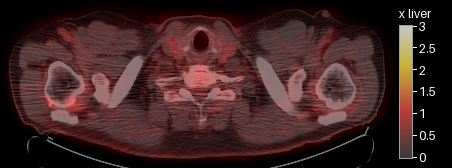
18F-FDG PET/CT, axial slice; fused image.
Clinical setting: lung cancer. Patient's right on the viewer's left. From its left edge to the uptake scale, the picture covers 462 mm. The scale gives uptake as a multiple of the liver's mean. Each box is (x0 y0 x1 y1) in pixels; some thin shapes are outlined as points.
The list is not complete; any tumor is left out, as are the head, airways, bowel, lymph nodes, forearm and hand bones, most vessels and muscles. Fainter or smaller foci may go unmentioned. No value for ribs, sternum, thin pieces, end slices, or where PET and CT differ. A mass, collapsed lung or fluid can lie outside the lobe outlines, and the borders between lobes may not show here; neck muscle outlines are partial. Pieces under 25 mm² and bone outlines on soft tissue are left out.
The slice passes through the thoracic inlet.
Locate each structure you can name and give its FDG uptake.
On this slice:
Left thyroid lobe: (218 41 221 52)
Right thyroid lobe: (179 38 183 48)
Left deep back muscles: (207 101 229 125); mean uptake 0.4 times the liver's
Right deep back muscles: (170 102 191 123); mean uptake 0.4 times the liver's
Left clavicle: outline 259,59 269,65 284,88 299,102 296,110 300,115 284,110 274,100 263,80; mean uptake 0.2 times the liver's
Right clavicle: outline 136,58 140,64 125,95 115,106 102,107 100,104 107,99 127,66
Left humerus: (315 63 355 109); mean uptake 0.2 times the liver's
Right humerus: (45 61 84 107); mean uptake 0.3 times the liver's
Left scapula: (288 70 305 101) and (319 108 345 123); mean uptake 0.4 times the liver's
Right scapula: (92 74 109 103) and (52 107 76 123)
Vertebrae (parts of two levels): (184 67 216 86) and (208 88 234 100) and (164 89 191 101) and (208 95 215 98) and (188 98 201 106); mean uptake 0.8 times the liver's